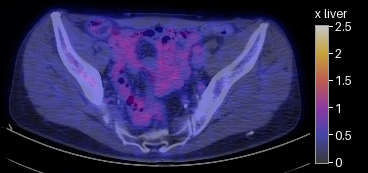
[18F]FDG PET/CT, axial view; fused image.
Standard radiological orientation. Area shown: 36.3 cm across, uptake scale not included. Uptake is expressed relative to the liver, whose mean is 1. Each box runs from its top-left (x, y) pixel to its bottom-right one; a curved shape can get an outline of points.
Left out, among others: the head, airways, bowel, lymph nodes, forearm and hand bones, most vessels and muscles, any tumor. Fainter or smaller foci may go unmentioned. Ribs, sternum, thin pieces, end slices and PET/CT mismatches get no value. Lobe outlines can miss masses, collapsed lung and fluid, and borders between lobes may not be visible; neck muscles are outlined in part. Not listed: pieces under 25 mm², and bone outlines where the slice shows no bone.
Pelvis.
| Structure | Location | Uptake |
|---|---|---|
| left external iliac artery | (192, 46) to (199, 53) | - |
| right external iliac artery | (108, 39) to (115, 45) | - |
| left external iliac vein | (192, 55) to (201, 68) | - |
| right external iliac vein | (110, 47) to (121, 60) | - |
| left gluteus maximus | outline (264, 102) (271, 103) (273, 109) (262, 123) (231, 132) (198, 148) (189, 145) (224, 117) | mean uptake 0.3 times the liver's |
| right gluteus maximus | outline (32, 91) (53, 97) (109, 129) (119, 140) (120, 147) (109, 146) (81, 130) (48, 118) (34, 104) | mean uptake 0.3 times the liver's |
| left gluteus medius | outline (279, 40) (285, 44) (289, 55) (288, 78) (283, 93) (275, 99) (251, 100) (226, 110) (228, 100) (240, 85) (275, 62) | mean uptake 0.3 times the liver's |
| right gluteus medius | outline (34, 33) (40, 35) (41, 49) (48, 67) (75, 92) (87, 105) (87, 109) (82, 109) (58, 95) (43, 94) (30, 89) (25, 75) (25, 56) (28, 42) | mean uptake 0.4 times the liver's |
| left gluteus minimus | outline (268, 32) (274, 33) (278, 38) (272, 61) (256, 75) (233, 86) (259, 59) | mean uptake 0.2 times the liver's |
| right gluteus minimus | outline (47, 24) (50, 26) (55, 51) (75, 78) (78, 89) (58, 74) (44, 52) (42, 36) | mean uptake 0.4 times the liver's |
| left iliopsoas | (199, 26) to (255, 72) | mean uptake 0.3 times the liver's |
| right iliopsoas | (66, 25) to (107, 69) | mean uptake 0.4 times the liver's |
| left ilium | outline (263, 23) (267, 26) (252, 67) (228, 88) (208, 122) (194, 134) (192, 117) (209, 83) (242, 53) | mean uptake 0.4 times the liver's |
| right ilium | outline (53, 12) (59, 14) (73, 50) (99, 75) (107, 122) (101, 109) (85, 95) (60, 57) (51, 19) | mean uptake 0.6 times the liver's |
| sacrum | (115, 120) to (192, 151) | mean uptake 0.2 times the liver's |